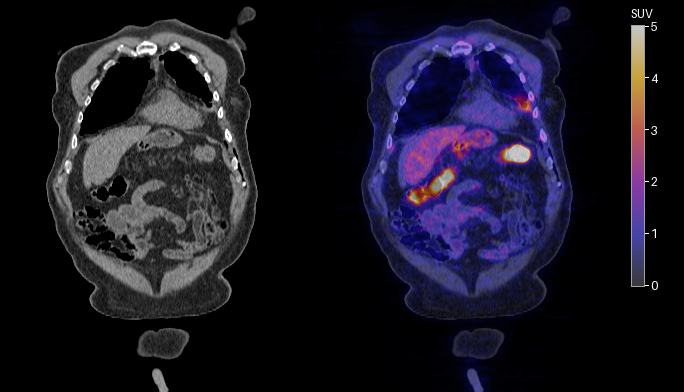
18F-FDG PET/CT, coronal reformat; left: CT; right: fused PET/CT.
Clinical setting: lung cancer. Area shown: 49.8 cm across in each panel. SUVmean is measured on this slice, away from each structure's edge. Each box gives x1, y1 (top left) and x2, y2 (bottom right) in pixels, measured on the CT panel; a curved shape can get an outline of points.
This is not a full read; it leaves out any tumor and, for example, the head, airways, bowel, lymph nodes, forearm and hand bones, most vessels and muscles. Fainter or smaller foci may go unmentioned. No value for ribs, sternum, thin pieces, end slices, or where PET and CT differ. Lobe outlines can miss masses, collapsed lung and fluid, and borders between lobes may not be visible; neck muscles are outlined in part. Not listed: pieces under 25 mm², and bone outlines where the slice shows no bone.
The plane lies in the front part of the trunk.
On this slice:
- Liver: x1=82 y1=126 x2=149 y2=188; mean SUV 1.9
- Middle lobe of the right lung: x1=80 y1=92 x2=142 y2=134; mean SUV 0.4, well below the liver
- Upper lobe of the left lung: x1=165 y1=53 x2=210 y2=106; mean SUV 0.6, well below the liver
- Upper lobe of the right lung: x1=96 y1=58 x2=153 y2=91; mean SUV 0.5, well below the liver
- Stomach with its contents: x1=137 y1=128 x2=181 y2=151; mean SUV 2.1, similar to the liver
- Heart muscle: x1=191 y1=111 x2=201 y2=127
- Right ventricle: x1=143 y1=90 x2=193 y2=130; mean SUV 1.1, below the liver
- Sternum: x1=135 y1=41 x2=156 y2=53
- Right ribs: x1=104 y1=62 x2=112 y2=68 and x1=92 y1=81 x2=99 y2=89 and x1=85 y1=98 x2=90 y2=106 and x1=77 y1=113 x2=83 y2=123 and x1=72 y1=135 x2=76 y2=147 and x1=65 y1=161 x2=69 y2=172
- Left ribs: x1=171 y1=43 x2=178 y2=50 and x1=188 y1=56 x2=196 y2=63 and x1=204 y1=73 x2=209 y2=82 and x1=213 y1=92 x2=217 y2=100 and x1=218 y1=109 x2=222 y2=117 and x1=224 y1=129 x2=230 y2=142 and x1=234 y1=158 x2=236 y2=162
A focus of increased uptake lies in the chest, left of the midline, next to the upper lobe of the left lung, at x1=205 y1=101 x2=214 y2=110; SUV up to 3.6 here.
Further areas of uptake in the abdomen or pelvis: x1=188 y1=144 x2=214 y2=162, x1=115 y1=171 x2=137 y2=192 and x1=95 y1=191 x2=103 y2=202; highest among them: peak above the display maximum of SUV 5.